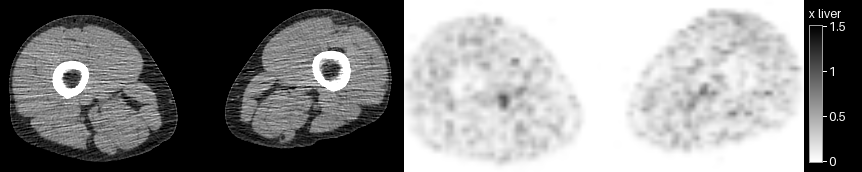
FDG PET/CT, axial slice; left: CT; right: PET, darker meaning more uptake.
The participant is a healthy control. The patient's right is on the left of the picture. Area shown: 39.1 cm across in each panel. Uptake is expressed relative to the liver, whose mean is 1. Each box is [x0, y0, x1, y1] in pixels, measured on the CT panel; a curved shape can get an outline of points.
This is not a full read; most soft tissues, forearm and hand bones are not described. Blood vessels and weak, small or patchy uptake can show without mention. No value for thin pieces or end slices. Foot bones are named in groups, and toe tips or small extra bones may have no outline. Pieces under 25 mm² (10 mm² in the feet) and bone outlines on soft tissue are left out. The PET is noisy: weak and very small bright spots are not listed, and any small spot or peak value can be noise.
The slice passes through the thighs.
On this slice:
Left femur: [312, 51, 350, 91]; mean uptake 0.1 times the liver's
Right femur: [52, 60, 88, 98]; mean uptake 0.1 times the liver's